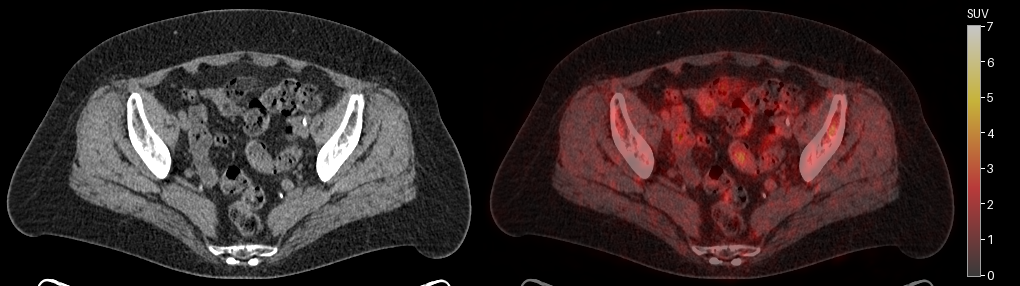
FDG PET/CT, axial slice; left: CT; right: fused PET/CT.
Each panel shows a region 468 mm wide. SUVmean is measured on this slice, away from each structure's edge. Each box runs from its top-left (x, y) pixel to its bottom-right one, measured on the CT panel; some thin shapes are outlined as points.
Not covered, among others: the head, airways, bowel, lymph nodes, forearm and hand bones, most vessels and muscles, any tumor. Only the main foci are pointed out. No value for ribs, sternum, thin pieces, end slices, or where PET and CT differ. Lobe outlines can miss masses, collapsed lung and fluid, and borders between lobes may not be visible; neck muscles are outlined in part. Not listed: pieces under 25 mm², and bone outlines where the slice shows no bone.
Pelvic level.
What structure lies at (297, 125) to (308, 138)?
Left external iliac vein.
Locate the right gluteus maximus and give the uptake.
Outline (75, 169) (84, 169) (102, 182) (178, 212) (196, 232) (204, 251) (192, 250) (178, 236) (151, 222) (89, 201) (72, 184); mean SUV 0.7.
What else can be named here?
Sacrum: (209, 245) to (276, 264); mean SUV 0.9
Left gluteus maximus: outline (392, 180) (405, 180) (411, 186) (410, 196) (401, 204) (352, 219) (304, 247) (289, 247) (289, 240) (295, 232) (315, 214) (346, 195); mean SUV 0.7
Left iliac bone: (317, 94) to (362, 181); mean SUV 1.9
Right iliac bone: (128, 94) to (170, 178); mean SUV 1.5
Left external iliac artery: (303, 115) to (310, 125)
Left iliopsoas muscle: outline (354, 86) (359, 90) (351, 95) (335, 130) (325, 141) (317, 141) (309, 130) (312, 117) (330, 108) (346, 89); mean SUV 1.2
Right external iliac vein: (180, 119) to (190, 130)
Left gluteus minimus: outline (376, 99) (384, 102) (384, 108) (375, 139) (353, 164) (343, 168) (346, 157) (362, 138) (366, 106); mean SUV 1.0
Left gluteus medius: (336, 102) to (408, 190); mean SUV 1.0
Right external iliac artery: (177, 111) to (185, 119)
Right iliopsoas muscle: outline (131, 85) (150, 92) (176, 117) (178, 131) (173, 141) (166, 144) (158, 136) (146, 116) (142, 99) (129, 88); mean SUV 1.1
Right gluteus minimus: outline (112, 95) (121, 100) (125, 133) (147, 171) (132, 164) (112, 136) (108, 121) (108, 100); mean SUV 1.0
Right gluteus medius: (78, 100) to (133, 182); mean SUV 0.9